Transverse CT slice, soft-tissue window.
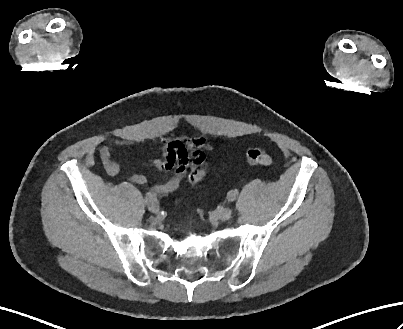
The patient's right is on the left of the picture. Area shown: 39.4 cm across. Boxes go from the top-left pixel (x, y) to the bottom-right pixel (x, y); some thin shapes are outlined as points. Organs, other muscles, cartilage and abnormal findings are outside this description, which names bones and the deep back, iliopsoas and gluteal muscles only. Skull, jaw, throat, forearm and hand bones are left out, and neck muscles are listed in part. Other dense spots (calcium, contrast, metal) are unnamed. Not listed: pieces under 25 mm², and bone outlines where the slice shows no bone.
The slice passes through the pelvis.
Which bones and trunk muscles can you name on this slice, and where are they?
| Structure | Location |
|---|---|
| left iliac bone | outline (303, 157) (313, 158) (316, 167) (308, 177) (299, 207) (271, 231) (254, 276) (245, 285) (232, 288) (232, 277) (248, 236) (245, 226) (267, 223) (280, 210) (294, 188) |
| right iliac bone | outline (73, 158) (96, 205) (119, 226) (136, 231) (145, 272) (144, 285) (129, 279) (105, 229) (80, 207) (73, 183) (62, 168) (65, 161) |
| sacrum | (137, 228) to (247, 300) |
| left paraspinal muscles | (196, 283) to (224, 300) |
| right paraspinal muscles | (154, 281) to (186, 300) |
| left gluteus maximus | (248, 258) to (307, 294) |
| right gluteus maximus | outline (59, 255) (70, 256) (123, 279) (138, 295) (121, 297) (88, 285) (57, 263) |
| left gluteus medius | outline (321, 179) (329, 186) (332, 196) (329, 226) (323, 237) (277, 265) (261, 268) (262, 255) (271, 239) (307, 212) |
| right gluteus medius | (42, 184) to (118, 268) |
| left gluteus minimus | (284, 189) to (312, 223) |
| right gluteus minimus | outline (59, 176) (66, 179) (79, 208) (95, 222) (98, 231) (67, 211) (57, 183) |
| left iliopsoas muscle | (234, 162) to (300, 223) |
| right iliopsoas muscle | (84, 173) to (143, 225) |